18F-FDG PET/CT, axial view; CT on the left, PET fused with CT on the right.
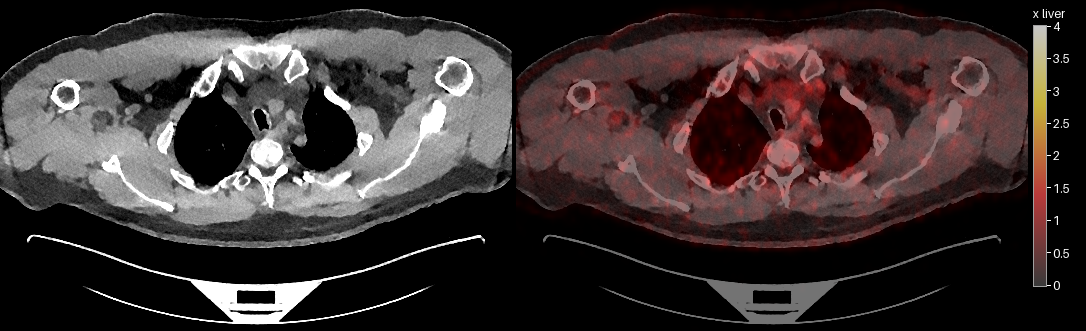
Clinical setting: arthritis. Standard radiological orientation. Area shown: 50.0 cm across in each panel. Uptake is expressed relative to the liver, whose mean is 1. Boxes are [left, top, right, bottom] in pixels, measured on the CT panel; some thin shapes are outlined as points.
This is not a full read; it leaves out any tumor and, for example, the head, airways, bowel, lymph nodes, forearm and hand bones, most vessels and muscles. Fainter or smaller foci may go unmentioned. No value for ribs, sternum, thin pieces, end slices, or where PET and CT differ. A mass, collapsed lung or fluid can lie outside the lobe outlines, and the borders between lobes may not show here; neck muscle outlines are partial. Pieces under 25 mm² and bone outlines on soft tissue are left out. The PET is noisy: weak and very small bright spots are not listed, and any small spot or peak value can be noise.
Lower neck and top of the chest.
| Structure | Location | Uptake |
|---|---|---|
| left upper lobe | [292, 94, 357, 172] | mean uptake 0.4 times the liver's |
| right upper lobe | [172, 92, 252, 183] | mean uptake 0.4 times the liver's |
| left deep back muscles | [275, 181, 305, 207] | mean uptake 0.4 times the liver's |
| right deep back muscles | [232, 182, 263, 209] | mean uptake 0.6 times the liver's |
| left clavicle | [285, 49, 309, 82] | mean uptake 0.6 times the liver's |
| right clavicle | [227, 60, 241, 79] | - |
| left humerus | [436, 57, 473, 96] | mean uptake 0.3 times the liver's |
| right humerus | [50, 80, 79, 109] | mean uptake 0.4 times the liver's |
| left scapula | outline 436,100 441,101 446,109 441,128 421,141 406,168 390,179 375,183 362,197 361,190 368,184 386,178 410,159 419,142 422,118 431,112 | mean uptake 0.5 times the liver's |
| right scapula | outline 112,155 117,156 122,174 138,192 147,198 171,204 172,209 169,211 149,202 136,194 119,175 106,171 103,163 | - |
| sternum | [232, 44, 291, 67] | - |
| vertebrae (parts of two levels) | [250, 138, 283, 163] and [250, 167, 260, 174] and outline 282,169 286,169 286,172 272,186 272,208 270,208 265,200 267,196 264,186 250,173 258,173 264,178 271,178 and [235, 176, 249, 189] and [292, 176, 301, 185] | mean uptake 0.7 times the liver's |
| right ribs | [192, 58, 222, 95] and [157, 122, 173, 152] and [171, 168, 199, 191] and [204, 173, 240, 192] | - |
| left ribs | [324, 86, 349, 109] and [358, 131, 371, 154] and [304, 172, 350, 184] | - |